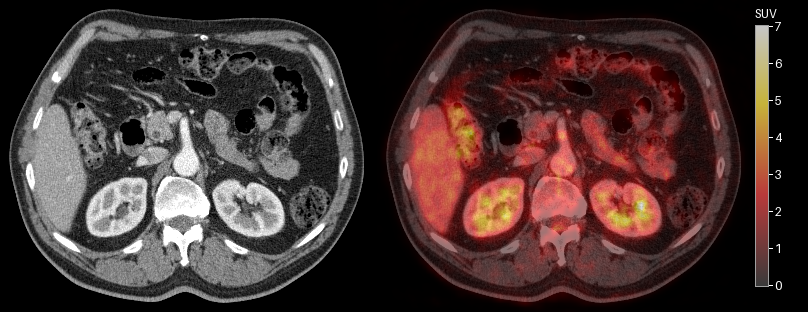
18F-FDG PET/CT, axial view; CT on the left, PET fused with CT on the right.
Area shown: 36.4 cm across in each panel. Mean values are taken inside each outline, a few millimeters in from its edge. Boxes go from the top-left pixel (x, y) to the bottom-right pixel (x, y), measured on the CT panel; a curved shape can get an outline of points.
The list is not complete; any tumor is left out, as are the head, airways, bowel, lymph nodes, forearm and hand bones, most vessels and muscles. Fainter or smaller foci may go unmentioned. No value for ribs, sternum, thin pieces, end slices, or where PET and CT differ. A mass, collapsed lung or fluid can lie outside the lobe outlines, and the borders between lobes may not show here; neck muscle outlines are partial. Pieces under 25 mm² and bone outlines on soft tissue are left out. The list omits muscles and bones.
Abdomen.
The left kidney is at (213, 180) to (283, 236), SUVmean about 3.5, above the liver. The right kidney is at (85, 177) to (146, 236), SUVmean about 3.5, above the liver. The liver is at (33, 105) to (86, 230), SUVmean about 2.7. Pancreas, (141, 111) to (172, 141), SUVmean about 1.5, below the liver. Aorta (173, 151) to (198, 175): SUVmean about 2.7, similar to the liver. Inferior vena cava (141, 146) to (166, 164): SUVmean about 2.2, below the liver.
Increased uptake in or close to the left kidney lies at (233, 213) to (254, 225) and (258, 199) to (272, 219); brightest of these: peak over SUV 7, where the scale ends. Increased uptake in or close to the right kidney lies at (100, 215) to (111, 227), (122, 190) to (131, 200) and (122, 208) to (132, 220); highest among them: peak SUV 5.6 in this picture.